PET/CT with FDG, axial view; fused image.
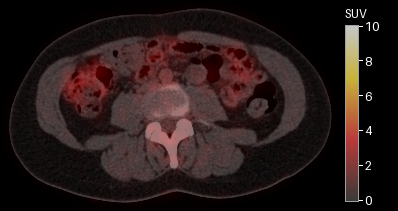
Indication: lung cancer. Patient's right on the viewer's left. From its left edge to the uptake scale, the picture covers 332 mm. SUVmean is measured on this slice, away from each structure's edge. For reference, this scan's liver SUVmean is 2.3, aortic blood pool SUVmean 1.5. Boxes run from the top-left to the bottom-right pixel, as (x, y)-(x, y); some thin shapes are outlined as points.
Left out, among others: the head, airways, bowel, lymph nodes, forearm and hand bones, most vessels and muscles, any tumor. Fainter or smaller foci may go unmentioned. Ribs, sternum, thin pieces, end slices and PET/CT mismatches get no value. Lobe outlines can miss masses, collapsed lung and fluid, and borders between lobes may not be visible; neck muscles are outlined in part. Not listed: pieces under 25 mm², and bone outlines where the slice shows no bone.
The slice passes through the abdomen.
| Structure | Location | Uptake |
|---|---|---|
| aorta | (159, 68)-(172, 82) | - |
| left deep back muscles | (180, 132)-(238, 176) | SUVmean about 0.5 |
| right deep back muscles | (103, 140)-(165, 179) | SUVmean about 0.5 |
| left psoas | (189, 86)-(224, 120) | SUVmean about 0.6 |
| right psoas | (111, 92)-(142, 127) | SUVmean about 0.6 |
| vertebrae (parts of two levels) | (165, 85)-(179, 90) and (168, 100)-(187, 114) and (177, 118)-(193, 134) and (145, 123)-(159, 137) and outline (177, 128) (184, 129) (187, 136) (182, 137) (176, 145) (176, 165) (173, 167) (168, 149) (161, 142) (151, 139) (151, 135) (159, 129) (170, 138) | SUVmean about 1.6 |